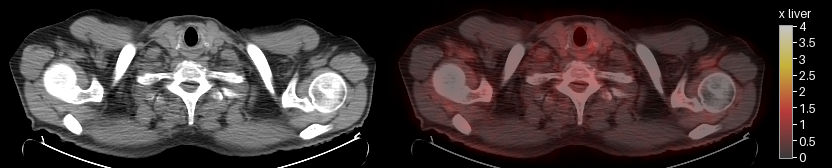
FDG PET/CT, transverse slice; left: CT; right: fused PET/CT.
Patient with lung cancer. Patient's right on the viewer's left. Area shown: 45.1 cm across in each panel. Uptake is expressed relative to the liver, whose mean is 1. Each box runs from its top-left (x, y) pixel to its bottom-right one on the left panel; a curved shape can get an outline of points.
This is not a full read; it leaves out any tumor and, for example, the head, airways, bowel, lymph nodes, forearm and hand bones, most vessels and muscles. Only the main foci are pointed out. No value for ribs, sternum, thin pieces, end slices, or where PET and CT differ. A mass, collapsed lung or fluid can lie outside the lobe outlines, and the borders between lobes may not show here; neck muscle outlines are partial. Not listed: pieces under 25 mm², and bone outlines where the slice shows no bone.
The slice passes through the thoracic inlet.
[{"structure": "left thyroid lobe", "location": "(208, 36) to (212, 47)"}, {"structure": "right thyroid lobe", "location": "(170, 36) to (175, 47)"}, {"structure": "left deep back muscles", "location": "(197, 97) to (221, 124)", "uptake": "mean uptake 0.4 times the liver's"}, {"structure": "right deep back muscles", "location": "(157, 95) to (184, 122)", "uptake": "mean uptake 0.4 times the liver's"}, {"structure": "left clavicle", "location": "outline (250, 46) (258, 49) (267, 63) (274, 89) (273, 94) (267, 89) (249, 52)"}, {"structure": "right clavicle", "location": "(114, 46) to (133, 81)"}, {"structure": "left humerus", "location": "(308, 72) to (346, 114)", "uptake": "mean uptake 0.1 times the liver's"}, {"structure": "right humerus", "location": "(43, 62) to (77, 100)", "uptake": "mean uptake 0.2 times the liver's"}, {"structure": "left scapula", "location": "(281, 79) to (313, 111) and (301, 124) to (329, 137)", "uptake": "mean uptake 0.5 times the liver's"}, {"structure": "right scapula", "location": "(66, 78) to (103, 104) and (62, 114) to (80, 132)", "uptake": "mean uptake 0.5 times the liver's"}, {"structure": "vertebrae (parts of three levels)", "location": "(178, 61) to (198, 67) and outline (194, 67) (211, 86) (198, 96) (193, 107) (192, 123) (189, 123) (188, 108) (184, 100) (166, 85) (175, 80) (179, 70) and (213, 92) to (221, 99)", "uptake": "mean uptake 0.7 times the liver's"}, {"structure": "right rib", "location": "(138, 74) to (172, 84)"}, {"structure": "left ribs", "location": "(203, 68) to (241, 82) and (221, 88) to (234, 96)"}]